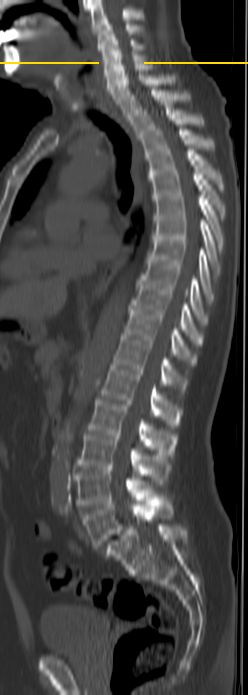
Sagittal CT along the spine; the yellow line, broken over the vertebra, marks the level of the next picture.
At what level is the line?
The slice is at C5.
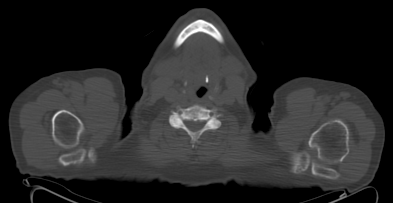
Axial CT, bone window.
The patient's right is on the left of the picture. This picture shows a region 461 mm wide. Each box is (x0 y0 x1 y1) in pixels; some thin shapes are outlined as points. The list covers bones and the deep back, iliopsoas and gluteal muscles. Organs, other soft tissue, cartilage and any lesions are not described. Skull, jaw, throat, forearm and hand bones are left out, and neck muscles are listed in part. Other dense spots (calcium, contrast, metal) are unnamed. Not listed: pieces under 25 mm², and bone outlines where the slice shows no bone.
The C5 vertebra is at (169 106 221 145). Left clavicle at (293 152 309 171). Right clavicle at (88 151 93 158). Left humerus: (309 118 349 164). Right humerus: (52 109 83 149). Left scapula: (310 156 338 178). The right scapula is at (59 146 85 165). Left deep back muscles (part) at (202 139 217 154). Right deep back muscles (part): (172 144 181 151).